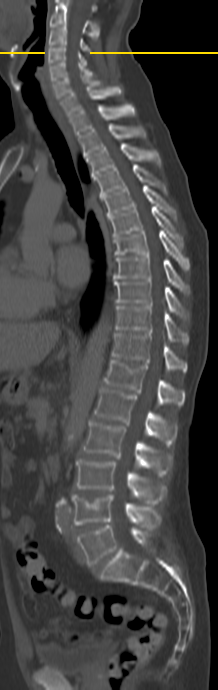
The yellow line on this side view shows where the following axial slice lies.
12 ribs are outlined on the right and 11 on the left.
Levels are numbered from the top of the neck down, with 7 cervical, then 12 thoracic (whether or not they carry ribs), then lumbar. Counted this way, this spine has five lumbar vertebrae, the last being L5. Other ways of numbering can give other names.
The slice is at C4.
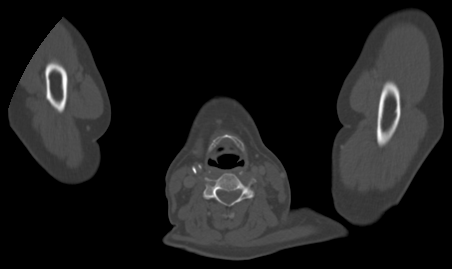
Transverse CT slice, bone window.
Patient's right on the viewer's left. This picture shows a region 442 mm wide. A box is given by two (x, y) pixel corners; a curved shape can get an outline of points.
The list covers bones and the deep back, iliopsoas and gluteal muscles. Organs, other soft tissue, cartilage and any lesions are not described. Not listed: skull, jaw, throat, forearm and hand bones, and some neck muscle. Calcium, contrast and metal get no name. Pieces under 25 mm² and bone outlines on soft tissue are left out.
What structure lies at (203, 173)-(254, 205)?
C4 vertebra.
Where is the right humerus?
At (45, 60)-(67, 113).
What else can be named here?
Left humerus: (376, 79)-(400, 147)